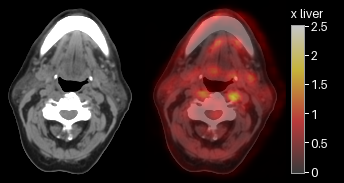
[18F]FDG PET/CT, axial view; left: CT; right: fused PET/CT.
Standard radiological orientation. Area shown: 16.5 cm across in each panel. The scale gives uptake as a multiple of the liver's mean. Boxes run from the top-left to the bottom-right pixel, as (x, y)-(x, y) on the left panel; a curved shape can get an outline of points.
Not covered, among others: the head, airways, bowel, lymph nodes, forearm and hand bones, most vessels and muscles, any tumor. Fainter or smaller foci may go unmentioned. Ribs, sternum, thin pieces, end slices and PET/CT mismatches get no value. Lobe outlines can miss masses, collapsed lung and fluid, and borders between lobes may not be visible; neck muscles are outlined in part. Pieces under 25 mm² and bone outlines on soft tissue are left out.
Level of the upper cervical spine.
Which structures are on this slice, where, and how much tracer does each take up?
| Structure | Location |
|---|---|
| cervical vertebrae (parts of two levels) | (67, 93)-(75, 97) and (43, 97)-(89, 129) |
There is a focus of increased uptake at the level of the upper neck, left of the midline, beside the spine (peak uptake 1.9 times the liver's mean), at (84, 93)-(93, 100).